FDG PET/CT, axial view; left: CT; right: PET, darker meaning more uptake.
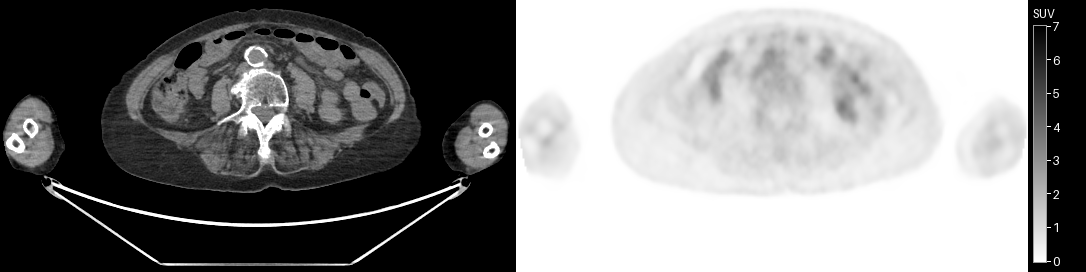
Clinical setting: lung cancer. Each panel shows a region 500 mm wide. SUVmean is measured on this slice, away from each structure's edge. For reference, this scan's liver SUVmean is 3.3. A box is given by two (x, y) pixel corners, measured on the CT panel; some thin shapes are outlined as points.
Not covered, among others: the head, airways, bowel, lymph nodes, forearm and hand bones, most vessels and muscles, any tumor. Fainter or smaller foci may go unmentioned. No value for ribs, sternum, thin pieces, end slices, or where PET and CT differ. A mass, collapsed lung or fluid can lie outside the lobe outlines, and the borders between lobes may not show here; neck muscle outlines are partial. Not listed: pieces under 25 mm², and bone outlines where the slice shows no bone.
Abdomen.
Structures:
- Aorta: (246, 48)-(267, 65); mean SUV 2.7, below the liver
- IVC: (240, 65)-(245, 69)
- Left paraspinal muscles: (273, 133)-(333, 172); mean SUV 1.0
- Right paraspinal muscles: (200, 131)-(257, 176); mean SUV 1.0
- Left psoas muscle: (292, 70)-(313, 110); mean SUV 0.8
- Right psoas muscle: (211, 78)-(231, 113); mean SUV 0.8
- Vertebrae (parts of two levels): (219, 70)-(287, 157) and (283, 120)-(289, 130) and (239, 124)-(245, 135); mean SUV 1.8